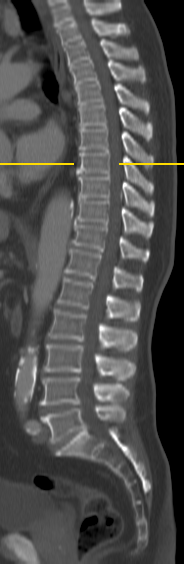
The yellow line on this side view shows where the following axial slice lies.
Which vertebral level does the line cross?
The slice is at T8.
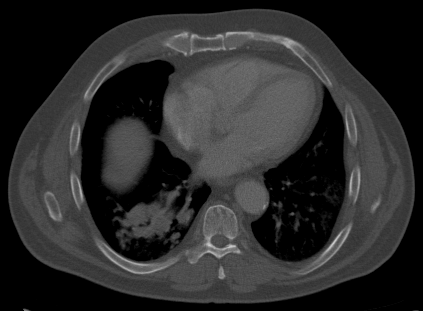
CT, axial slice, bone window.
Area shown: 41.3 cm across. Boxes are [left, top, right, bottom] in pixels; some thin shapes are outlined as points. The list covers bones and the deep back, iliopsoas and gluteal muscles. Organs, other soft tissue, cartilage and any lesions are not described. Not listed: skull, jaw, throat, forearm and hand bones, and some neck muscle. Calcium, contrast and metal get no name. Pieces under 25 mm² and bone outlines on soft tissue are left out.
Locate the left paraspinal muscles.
At [226, 256, 269, 284].
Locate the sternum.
At [190, 34, 226, 53].
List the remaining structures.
T8: [186, 205, 242, 263]
Left scapula: [372, 200, 378, 210]
Left rib 5: outline 304,51 316,60 320,69 330,81 331,86 327,86 311,67 307,66 300,58
Right rib 6: [69, 122, 79, 155]
Left rib 7: [349, 167, 359, 204]
Right rib 8: outline 97,239 121,258 137,264 159,264 186,251 162,269 135,273 110,260 98,246
Right scapula: [44, 192, 61, 220]
Right rib 5: outline 110,62 113,62 116,67 103,79 91,98 84,100 84,94 93,79
Left rib 8: outline 349,224 350,230 345,240 328,260 310,272 290,273 302,270 316,261
Part of T7: [218, 265, 223, 278]
Right paraspinal muscles: [170, 258, 216, 284]
Right rib 7: [70, 173, 83, 209]
Left rib 6: [346, 105, 356, 146]